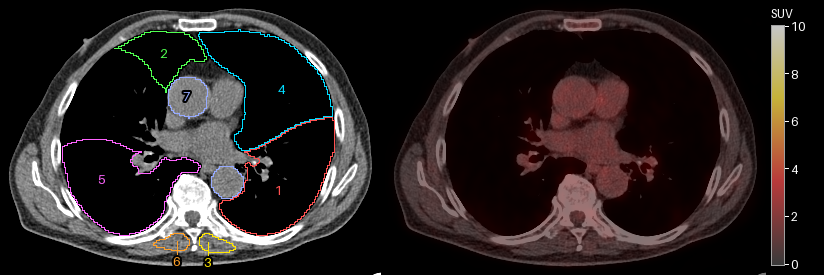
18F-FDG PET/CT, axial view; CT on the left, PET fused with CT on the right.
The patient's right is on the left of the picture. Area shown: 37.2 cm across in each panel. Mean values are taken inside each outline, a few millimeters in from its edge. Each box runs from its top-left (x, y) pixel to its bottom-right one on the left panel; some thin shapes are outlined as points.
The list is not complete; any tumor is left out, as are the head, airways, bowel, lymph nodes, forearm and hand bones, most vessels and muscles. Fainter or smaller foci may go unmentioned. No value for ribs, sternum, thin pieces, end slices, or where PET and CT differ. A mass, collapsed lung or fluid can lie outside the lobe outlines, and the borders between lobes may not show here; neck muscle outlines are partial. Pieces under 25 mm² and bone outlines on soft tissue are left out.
The slice passes through the chest.
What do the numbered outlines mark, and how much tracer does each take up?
1: left lower lobe, SUVmean 0.4
2: right upper lobe, SUVmean 0.2
3: left deep back muscles, SUVmean 0.7
4: left upper lobe, SUVmean 0.3
5: right lower lobe, SUVmean 0.3
6: right deep back muscles, SUVmean 0.7
7: aorta, SUVmean 1.4
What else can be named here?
Right middle lobe: (61, 49) to (166, 150); SUVmean 0.3
Left atrium: (181, 125) to (226, 156); SUVmean 1.4
Pulmonary artery: (210, 77) to (244, 116); SUVmean 1.5
Left scapula: (332, 165) to (356, 195)
Right scapula: outline (34, 162) (42, 184) (58, 198) (60, 203) (71, 212) (71, 215) (64, 213) (57, 206) (55, 199) (46, 189) (35, 184) (32, 177) (32, 164)
Sternum: (177, 18) to (217, 30)
Vertebrae (parts of two levels): outline (183, 176) (197, 177) (206, 183) (210, 196) (206, 218) (223, 235) (216, 235) (209, 225) (198, 225) (201, 213) (197, 209) (188, 209) (183, 213) (187, 225) (174, 224) (169, 235) (162, 236) (179, 218) (181, 205) (173, 194) (176, 183) and (185, 228) to (201, 242)
Right ribs: (57, 83) to (75, 115) and (51, 139) to (60, 170) and (62, 189) to (81, 219) and outline (169, 199) (176, 215) (158, 235) (129, 244) (108, 239) (133, 236) (149, 229) (168, 212)
Left ribs: (305, 53) to (326, 75) and (335, 109) to (343, 141) and (321, 166) to (335, 202) and outline (213, 204) (223, 220) (251, 236) (274, 236) (293, 226) (300, 227) (289, 238) (267, 244) (233, 239) (209, 217)